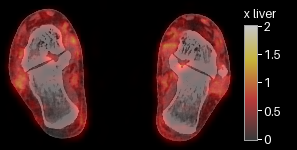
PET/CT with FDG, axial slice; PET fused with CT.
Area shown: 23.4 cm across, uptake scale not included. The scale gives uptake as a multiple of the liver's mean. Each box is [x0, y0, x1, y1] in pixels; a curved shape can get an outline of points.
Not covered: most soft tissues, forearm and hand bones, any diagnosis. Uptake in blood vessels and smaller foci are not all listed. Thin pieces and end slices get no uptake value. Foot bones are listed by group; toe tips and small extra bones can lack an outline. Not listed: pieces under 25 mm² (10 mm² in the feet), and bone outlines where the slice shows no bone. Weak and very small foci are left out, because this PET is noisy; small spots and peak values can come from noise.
The slice passes through the ankles or feet.
| Structure | Location | Uptake |
|---|---|---|
| left fibula | [217, 66, 226, 80] | - |
| left tarsal bones | [163, 31, 217, 133] | mean uptake 0.2 times the liver's |
| right tarsal bones | [21, 24, 77, 128] | mean uptake 0.1 times the liver's |